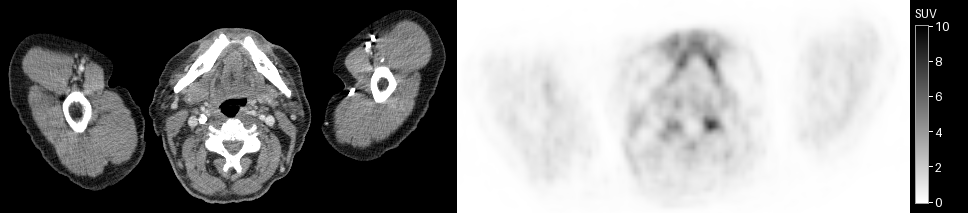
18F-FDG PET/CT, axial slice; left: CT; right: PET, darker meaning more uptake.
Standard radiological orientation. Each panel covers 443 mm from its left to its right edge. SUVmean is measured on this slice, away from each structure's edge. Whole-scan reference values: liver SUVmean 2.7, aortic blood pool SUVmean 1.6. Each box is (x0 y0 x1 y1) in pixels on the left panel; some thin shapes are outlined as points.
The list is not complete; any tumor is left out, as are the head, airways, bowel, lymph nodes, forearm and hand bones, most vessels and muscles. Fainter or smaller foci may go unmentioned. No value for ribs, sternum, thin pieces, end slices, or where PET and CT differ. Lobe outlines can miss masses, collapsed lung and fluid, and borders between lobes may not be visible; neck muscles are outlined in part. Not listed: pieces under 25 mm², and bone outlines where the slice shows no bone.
Level of the middle cervical spine.
The left humerus is at (371 66 395 102), SUVmean about 0.9. Right humerus (63 91 90 132): SUVmean about 0.7. Cervical vertebrae (parts of two levels), (228 119 238 123) and (206 124 259 170), SUVmean about 1.7.
Focal uptake at the level of the middle of the neck, left of the midline, next to the spine, at (246 115 263 132): peak SUV 8.0 in this picture. Focal uptake at the level of the middle of the neck, over 4 cm in front of the spine, near the midline, at (209 34 262 83): peak SUV 7.5 in this picture. There is a focus of increased uptake at the level of the middle of the neck, right of the midline, next to the spine (peak SUV 4.8 in this picture), at (210 121 222 129). At the edge of a vertebra, degenerative change or muscle can take up FDG; infection, inflammation or a tumor can look the same.